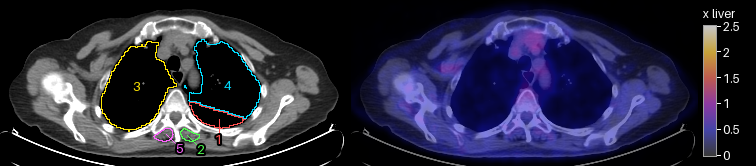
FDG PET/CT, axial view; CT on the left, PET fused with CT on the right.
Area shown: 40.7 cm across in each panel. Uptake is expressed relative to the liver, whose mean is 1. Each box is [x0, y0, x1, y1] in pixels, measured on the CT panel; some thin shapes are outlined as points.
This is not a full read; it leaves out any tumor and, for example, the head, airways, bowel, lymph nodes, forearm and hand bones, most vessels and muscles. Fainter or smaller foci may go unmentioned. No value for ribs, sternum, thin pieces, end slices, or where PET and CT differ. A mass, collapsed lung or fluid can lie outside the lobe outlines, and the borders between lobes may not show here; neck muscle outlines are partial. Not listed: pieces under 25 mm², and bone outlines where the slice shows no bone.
Chest.
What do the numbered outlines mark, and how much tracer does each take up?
1: lower lobe of the left lung
2: left paraspinal muscles
3: upper lobe of the right lung, about 0.3 x liver
4: upper lobe of the left lung, about 0.3 x liver
5: right paraspinal muscles
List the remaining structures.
Right humerus: [42, 73, 69, 97]
Left scapula: outline 285,95 292,96 292,100 281,108 276,119 267,128 261,143 256,144 251,137 241,138 234,143 240,133 255,132 267,123 275,115
Right scapula: outline 69,85 73,94 87,104 72,118 83,141 75,137 64,121 68,105 57,102 54,98 64,93; about 0.5 x liver
Sternum: [153, 17, 198, 32]
Vertebrae (parts of two levels): [164, 90, 187, 112] and [152, 113, 173, 133] and [177, 113, 199, 132] and [171, 125, 180, 141]
Right ribs: [100, 74, 108, 89] and [96, 107, 100, 116] and outline 162,108 163,115 152,129 133,137 124,137 128,133 135,132 149,125 158,116 and [102, 124, 113, 131]
Left ribs: [242, 54, 254, 71] and [261, 85, 266, 97] and [252, 106, 261, 119] and [187, 109, 203, 127] and [205, 126, 243, 135]